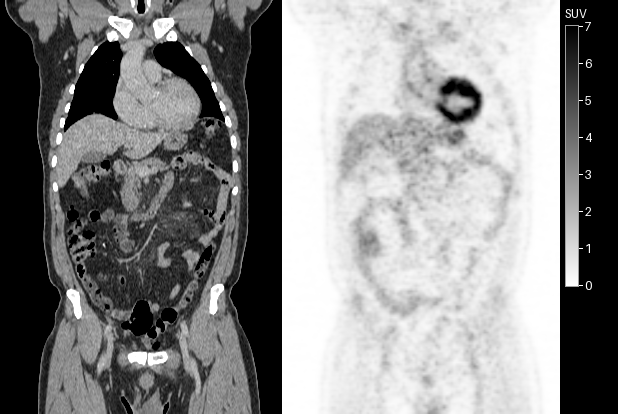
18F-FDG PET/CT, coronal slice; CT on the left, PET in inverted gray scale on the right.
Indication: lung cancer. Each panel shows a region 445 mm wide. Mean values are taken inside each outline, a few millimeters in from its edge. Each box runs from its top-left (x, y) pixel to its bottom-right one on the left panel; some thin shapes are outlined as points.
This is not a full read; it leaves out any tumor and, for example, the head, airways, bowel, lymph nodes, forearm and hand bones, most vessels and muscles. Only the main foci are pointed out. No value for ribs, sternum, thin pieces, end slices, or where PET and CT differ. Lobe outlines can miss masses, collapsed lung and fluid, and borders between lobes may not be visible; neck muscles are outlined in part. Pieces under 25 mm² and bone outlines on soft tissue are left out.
The plane lies in the middle of the trunk.
[{"structure": "gallbladder", "location": "(81, 152) to (105, 162)", "uptake": "SUVmean about 1.2"}, {"structure": "liver", "location": "(56, 114) to (169, 186)", "uptake": "SUVmean about 2.3"}, {"structure": "right middle lobe", "location": "(64, 86) to (116, 128)", "uptake": "SUVmean about 0.5"}, {"structure": "left upper lobe", "location": "outline (167, 41) (176, 41) (182, 45) (185, 51) (190, 54) (190, 57) (201, 67) (218, 103) (221, 114) (220, 119) (214, 115) (201, 115) (202, 101) (191, 82) (158, 63) (154, 51) (158, 45)", "uptake": "SUVmean about 0.6"}, {"structure": "right upper lobe", "location": "(75, 41) to (120, 91)", "uptake": "SUVmean about 0.5"}, {"structure": "pancreas", "location": "outline (147, 157) (158, 157) (168, 165) (168, 168) (159, 169) (149, 164) (146, 168) (140, 164) (136, 164) (133, 167) (134, 171) (140, 176) (140, 183) (138, 184) (140, 186) (136, 189) (138, 193) (136, 207) (130, 211) (126, 209) (121, 199) (120, 189) (123, 183) (123, 176) (130, 165) (134, 165)", "uptake": "SUVmean about 1.7"}, {"structure": "stomach", "location": "(164, 133) to (187, 149)", "uptake": "SUVmean about 3.1"}, {"structure": "myocardium", "location": "outline (174, 77) (182, 79) (193, 88) (199, 99) (199, 111) (194, 121) (185, 128) (167, 130) (155, 125) (149, 107) (155, 109) (168, 124) (184, 124) (191, 117) (194, 108) (191, 94) (180, 83) (172, 83) (162, 91) (156, 89) (158, 82) (165, 79) (173, 79)", "uptake": "SUVmean about 3.9"}, {"structure": "right atrium", "location": "(112, 79) to (148, 126)", "uptake": "SUVmean about 1.6"}, {"structure": "left ventricle", "location": "(149, 84) to (193, 123)", "uptake": "SUVmean about 4.7"}, {"structure": "right ventricle", "location": "(142, 111) to (154, 128)"}, {"structure": "aorta", "location": "(120, 45) to (150, 100)", "uptake": "SUVmean about 1.7"}, {"structure": "left external iliac artery", "location": "(180, 320) to (187, 332)"}, {"structure": "left femoral artery", "location": "(191, 360) to (194, 364)"}, {"structure": "right femoral artery", "location": "(97, 356) to (103, 368)"}, {"structure": "right external iliac artery", "location": "(105, 324) to (110, 334)"}, {"structure": "left external iliac or femoral vein", "location": "(178, 332) to (188, 364)", "uptake": "SUVmean about 1.1"}, {"structure": "right external iliac or femoral vein", "location": "(104, 332) to (113, 362)", "uptake": "SUVmean about 1.0"}, {"structure": "portal and splenic vein", "location": "(134, 165) to (157, 175) and (123, 144) to (130, 147)", "uptake": "SUVmean about 1.7"}, {"structure": "pulmonary artery", "location": "(144, 60) to (159, 80)", "uptake": "SUVmean about 1.7"}, {"structure": "left gluteus minimus", "location": "(217, 298) to (221, 308)"}, {"structure": "right gluteus minimus", "location": "(69, 307) to (71, 314)"}, {"structure": "left iliopsoas", "location": "(188, 290) to (215, 364)", "uptake": "SUVmean about 1.1"}, {"structure": "right iliopsoas", "location": "(79, 305) to (103, 362)", "uptake": "SUVmean about 0.9"}, {"structure": "left ilium", "location": "(210, 283) to (223, 314)", "uptake": "SUVmean about 1.4"}, {"structure": "left pubic bone", "location": "(147, 350) to (167, 364)", "uptake": "SUVmean about 0.8"}, {"structure": "right ilium", "location": "(66, 288) to (80, 317)", "uptake": "SUVmean about 1.6"}, {"structure": "right pubic bone near the pubic tubercle", "location": "(127, 352) to (145, 364)", "uptake": "SUVmean about 0.7"}, {"structure": "left clavicle", "location": "(153, 17) to (173, 38)", "uptake": "SUVmean about 1.9"}, {"structure": "right clavicle", "location": "(108, 17) to (132, 38)", "uptake": "SUVmean about 2.0"}, {"structure": "right ribs", "location": "(108, 32) to (116, 40) and (90, 47) to (96, 53) and (78, 64) to (82, 72) and (69, 84) to (74, 93) and (65, 103) to (69, 111) and (60, 118) to (63, 126) and (57, 133) to (61, 143) and (52, 155) to (55, 166) and (53, 182) to (56, 190)"}, {"structure": "left ribs", "location": "(167, 32) to (175, 40) and (186, 47) to (191, 55) and (202, 66) to (206, 72) and (211, 82) to (216, 91) and (219, 101) to (224, 110) and (225, 116) to (230, 126) and (231, 137) to (234, 147) and (233, 161) to (237, 169) and (233, 185) to (237, 194)"}]